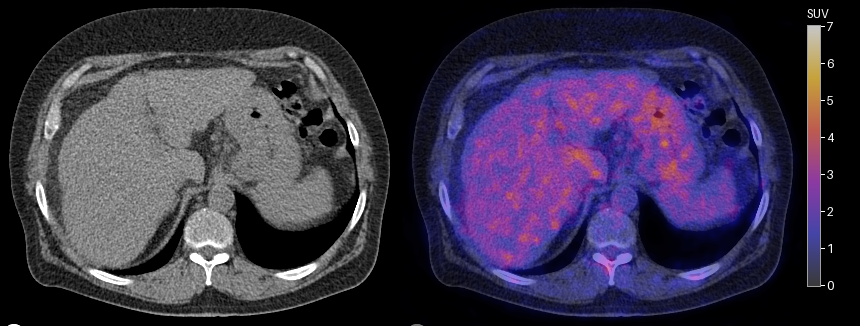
PET/CT with FDG, transverse slice; CT on the left, PET fused with CT on the right.
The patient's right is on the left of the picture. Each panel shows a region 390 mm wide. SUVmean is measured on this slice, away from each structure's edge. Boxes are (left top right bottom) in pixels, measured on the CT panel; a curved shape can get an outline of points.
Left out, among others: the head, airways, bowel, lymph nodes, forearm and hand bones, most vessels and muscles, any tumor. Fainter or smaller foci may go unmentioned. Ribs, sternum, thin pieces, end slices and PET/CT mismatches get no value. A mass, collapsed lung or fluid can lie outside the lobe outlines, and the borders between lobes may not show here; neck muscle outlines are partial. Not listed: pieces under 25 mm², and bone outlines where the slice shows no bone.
Level of the lung bases and upper abdomen.
[{"structure": "right adrenal gland", "location": "(171 198 177 209)"}, {"structure": "liver", "location": "(58 67 254 268)", "uptake": "SUVmean 2.5"}, {"structure": "left lower lobe", "location": "(237 195 357 268) and (348 141 353 152)", "uptake": "SUVmean 0.2, well below the liver"}, {"structure": "right lower lobe", "location": "outline 180,227 179,238 167,262 150,271 136,274 121,272 148,263 171,243"}, {"structure": "spleen", "location": "(255 169 333 225)", "uptake": "SUVmean 2.0, below the liver"}, {"structure": "stomach", "location": "(223 87 301 188)", "uptake": "SUVmean 2.8; in or next to it: peak SUV 4.9 in this picture"}, {"structure": "aorta", "location": "(208 184 234 211)", "uptake": "SUVmean 1.7, below the liver"}, {"structure": "inferior vena cava", "location": "(174 175 188 188)"}, {"structure": "portal and splenic vein", "location": "(157 139 162 146)"}, {"structure": "left deep back muscles", "location": "(214 266 270 297)", "uptake": "SUVmean 1.0"}, {"structure": "right deep back muscles", "location": "(140 264 204 300)", "uptake": "SUVmean 0.9"}, {"structure": "vertebrae (parts of two levels)", "location": "(198 241 216 245) and (215 253 227 257) and outline 191,256 195,258 200,256 205,261 213,261 215,258 227,256 227,260 211,267 210,283 208,285 206,283 208,276 206,275 205,267 194,262"}, {"structure": "right ribs", "location": "(44 123 57 137) and (37 181 47 217) and (89 269 128 283)"}, {"structure": "left ribs", "location": "(348 121 357 143) and (351 190 365 228) and (277 263 316 279)"}]